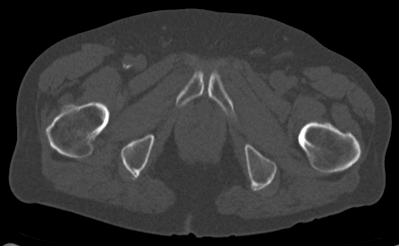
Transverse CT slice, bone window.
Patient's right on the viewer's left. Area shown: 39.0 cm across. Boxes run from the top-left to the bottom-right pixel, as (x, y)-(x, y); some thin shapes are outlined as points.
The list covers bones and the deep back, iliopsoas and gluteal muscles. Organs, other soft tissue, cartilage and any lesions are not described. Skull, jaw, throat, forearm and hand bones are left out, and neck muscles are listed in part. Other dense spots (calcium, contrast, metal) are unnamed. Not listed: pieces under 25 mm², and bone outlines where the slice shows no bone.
The slice passes through the pelvis.
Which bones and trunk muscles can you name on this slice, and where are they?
Left ischium at (244, 143)-(275, 190). Left pubis: (207, 68)-(235, 122). Right ischium: (121, 134)-(154, 179). Right pubis at (175, 69)-(203, 108). Left femur at (298, 121)-(360, 173). The right femur is at (45, 101)-(109, 158). Left gluteus maximus at (220, 178)-(352, 217). Right gluteus maximus at (47, 161)-(171, 211). Left iliopsoas muscle at (297, 97)-(322, 119). The right iliopsoas muscle is at (86, 68)-(120, 96).